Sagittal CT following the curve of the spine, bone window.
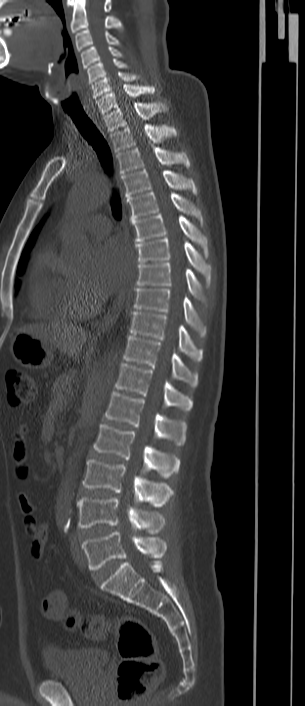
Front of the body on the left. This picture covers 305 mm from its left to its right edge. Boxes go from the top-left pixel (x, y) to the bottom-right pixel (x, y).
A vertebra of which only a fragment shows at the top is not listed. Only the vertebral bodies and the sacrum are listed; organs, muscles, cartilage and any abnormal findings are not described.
The C2 vertebra is at (71, 0) to (88, 32) (cut by the top edge). The C3 vertebra is at (75, 31) to (91, 47). The C4 vertebra is at (82, 48) to (97, 63). The C5 vertebra is at (88, 64) to (104, 79). C6: (93, 80) to (109, 95). The C7 vertebra is at (97, 94) to (116, 110). T1: (105, 111) to (124, 128). The T2 vertebra is at (111, 131) to (132, 149). The T3 vertebra is at (118, 150) to (143, 170). T4 at (124, 171) to (150, 193). The T5 vertebra is at (129, 194) to (157, 217). T6: (134, 216) to (163, 239). The T7 vertebra is at (139, 239) to (169, 260). The T8 vertebra is at (139, 265) to (169, 285). The T9 vertebra is at (136, 288) to (169, 311). T10: (131, 312) to (165, 337). T11: (125, 338) to (159, 363). T12: (116, 365) to (151, 393). The L1 vertebra is at (106, 394) to (144, 424). L2: (94, 427) to (133, 456). L3: (84, 460) to (124, 490). L4 at (78, 498) to (116, 527). L5: (82, 533) to (124, 569). Sacrum and coccyx: (100, 561) to (195, 696).